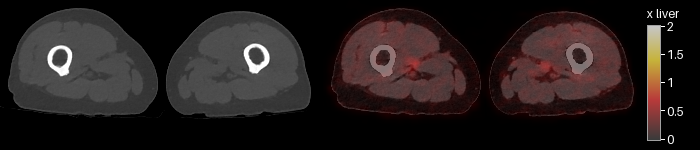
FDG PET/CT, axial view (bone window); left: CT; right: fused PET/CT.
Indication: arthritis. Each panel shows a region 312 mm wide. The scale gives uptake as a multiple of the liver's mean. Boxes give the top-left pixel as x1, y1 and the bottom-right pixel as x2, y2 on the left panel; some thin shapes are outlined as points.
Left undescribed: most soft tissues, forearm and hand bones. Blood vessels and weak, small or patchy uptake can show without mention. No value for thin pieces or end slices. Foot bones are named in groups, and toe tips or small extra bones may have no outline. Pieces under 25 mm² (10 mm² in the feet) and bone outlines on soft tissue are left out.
Thigh level.
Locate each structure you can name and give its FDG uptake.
Anatomy and uptake:
Left femur: x1=243 y1=41 x2=269 y2=73; mean uptake 0.1 times the liver's
Right femur: x1=46 y1=43 x2=73 y2=76; mean uptake 0.1 times the liver's